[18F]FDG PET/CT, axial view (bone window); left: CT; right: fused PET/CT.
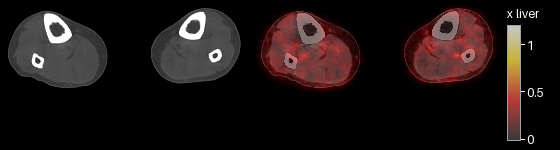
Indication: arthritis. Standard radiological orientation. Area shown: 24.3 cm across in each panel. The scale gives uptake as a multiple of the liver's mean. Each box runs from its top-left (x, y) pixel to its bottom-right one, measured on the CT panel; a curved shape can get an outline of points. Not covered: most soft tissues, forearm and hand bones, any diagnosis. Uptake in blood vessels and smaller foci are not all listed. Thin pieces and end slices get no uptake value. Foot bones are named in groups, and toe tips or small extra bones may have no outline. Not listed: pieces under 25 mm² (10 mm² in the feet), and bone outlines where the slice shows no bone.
The slice passes through the lower legs.
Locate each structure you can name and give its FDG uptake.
| Structure | Location | Uptake |
|---|---|---|
| left fibula | (208, 48) to (223, 62) | - |
| right fibula | (32, 52) to (43, 68) | - |
| left tibia | (179, 11) to (206, 41) | about 0.1 x liver |
| right tibia | (42, 12) to (71, 44) | about 0.1 x liver |